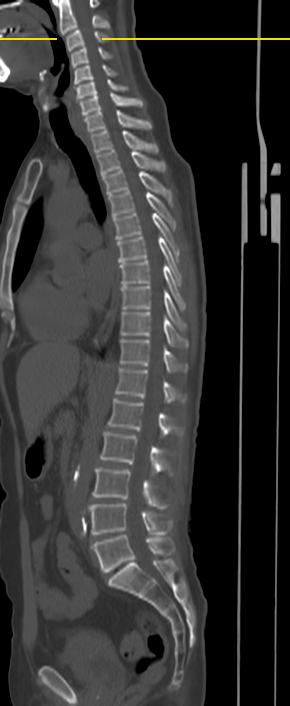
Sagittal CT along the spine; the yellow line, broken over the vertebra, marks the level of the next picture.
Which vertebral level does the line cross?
The slice is at C3.
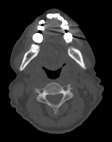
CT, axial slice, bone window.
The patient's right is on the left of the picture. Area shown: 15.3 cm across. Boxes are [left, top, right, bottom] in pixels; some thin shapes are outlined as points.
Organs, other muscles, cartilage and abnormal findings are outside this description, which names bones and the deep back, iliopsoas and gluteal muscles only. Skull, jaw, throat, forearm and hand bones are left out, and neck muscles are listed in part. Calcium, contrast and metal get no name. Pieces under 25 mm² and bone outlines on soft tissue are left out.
[{"structure": "C3", "location": "[35, 82, 72, 113]"}]